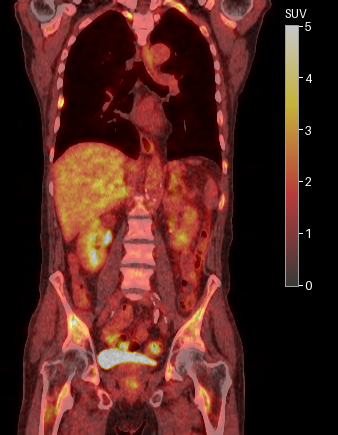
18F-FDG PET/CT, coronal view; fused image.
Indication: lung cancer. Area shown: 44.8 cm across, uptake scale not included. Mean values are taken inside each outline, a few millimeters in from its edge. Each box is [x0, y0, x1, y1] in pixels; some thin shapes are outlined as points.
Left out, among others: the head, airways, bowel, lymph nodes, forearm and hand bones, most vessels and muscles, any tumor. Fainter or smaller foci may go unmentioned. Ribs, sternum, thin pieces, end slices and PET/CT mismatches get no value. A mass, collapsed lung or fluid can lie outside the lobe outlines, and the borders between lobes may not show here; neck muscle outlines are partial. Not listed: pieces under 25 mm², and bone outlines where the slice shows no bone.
The plane lies in the middle of the trunk.
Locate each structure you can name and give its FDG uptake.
Outlined structures:
Left adrenal: [168, 174, 179, 186]
Right adrenal: [115, 182, 124, 207]
Bladder: [101, 352, 114, 365] and [135, 358, 155, 365]; peak above the display maximum of SUV 5
Left kidney: [164, 195, 198, 248]; mean SUV 2.4
Right kidney: [76, 219, 106, 271] and [103, 214, 112, 220]; mean SUV 2.9
Liver: [54, 142, 126, 241] and [134, 163, 137, 168]; mean SUV 2.7
Lower lobe of the left lung: [163, 103, 220, 166]; mean SUV 0.4
Lower lobe of the right lung: [54, 77, 138, 158] and [117, 96, 131, 111]; mean SUV 0.4
Upper lobe of the left lung: [150, 9, 215, 111]; mean SUV 0.4
Upper lobe of the right lung: [63, 11, 134, 83]; mean SUV 0.4
Pancreas: [190, 191, 194, 196]
Spleen: [204, 176, 217, 209] and [188, 159, 200, 164]; mean SUV 1.5
Stomach with its contents: [169, 161, 184, 171]; mean SUV 1.9
Left atrium: [131, 103, 156, 126]; mean SUV 1.5
Aorta: [145, 154, 162, 201] and [150, 45, 169, 63]; mean SUV 2.0
Left iliac artery: outline 152,292 155,292 161,300 163,308 169,317 168,321 164,320 162,309 154,305 151,299; mean SUV 1.4
Left iliac vein: [139, 294, 151, 306] and [159, 319, 167, 333]; mean SUV 1.6
Right iliac vein: outline 117,291 121,292 120,299 116,305 112,307 104,320 98,323 98,317 101,311 109,305 113,294; mean SUV 1.6
Pulmonary artery: [159, 77, 178, 93]
Left gluteus medius: [211, 289, 231, 353]; mean SUV 1.1
Right gluteus medius: [31, 287, 55, 359]; mean SUV 1.2
Left gluteus minimus: [201, 306, 216, 357]; mean SUV 1.0
Right gluteus minimus: [46, 300, 67, 357]; mean SUV 1.1
Left iliopsoas muscle: outline 159,240 161,240 169,266 170,278 173,283 173,305 178,314 187,315 205,289 205,299 202,305 189,320 181,325 174,325 164,308 162,298 157,290 155,247; mean SUV 1.1
Right psoas muscle: outline 119,229 122,229 122,256 119,262 119,275 112,291 112,297 105,308 95,313 90,323 84,323 72,310 68,303 68,298 71,305 76,309 96,312 98,276; mean SUV 1.0
Left iliac bone and acetabulum: outline 211,274 219,279 220,284 210,294 203,309 199,328 203,350 183,353 175,362 177,370 181,373 179,380 173,380 172,378 165,380 165,369 174,336 178,333 179,328 189,321 203,305 206,299 207,279; mean SUV 2.0
Left ischiopubic ramus and ischium: [149, 390, 162, 406]; mean SUV 0.9
Right iliac bone and acetabulum: outline 56,270 59,270 62,276 62,291 67,303 87,328 95,366 97,367 97,385 82,378 82,371 86,366 84,358 76,351 63,350 63,341 68,336 68,315 56,287 49,280 49,276; mean SUV 1.7 away from the focus
Right ischiopubic ramus and ischium: [96, 388, 111, 408]; mean SUV 1.4
Left clavicle: [198, 0, 205, 5]
Right clavicle: [70, 0, 80, 3]
Left femur: [174, 349, 230, 434]; mean SUV 1.1
Right femur: [38, 351, 87, 434]; mean SUV 1.4
Left humerus: [220, 0, 252, 20]; mean SUV 0.6
Right humerus: [31, 0, 55, 21]; mean SUV 0.5
Left scapula: [220, 11, 236, 27] and [205, 0, 213, 8]; mean SUV 2.1
Right scapula: [41, 2, 75, 35]; mean SUV 1.6
Vertebrae (parts of 7 levels): [117, 0, 136, 8] and [150, 0, 161, 8] and [132, 13, 152, 29] and [135, 30, 148, 42] and [129, 197, 148, 215] and [124, 219, 152, 239] and [121, 244, 154, 263] and [120, 268, 152, 288] and [126, 294, 140, 299]; mean SUV 1.8
Right ribs: [123, 11, 130, 18] and [79, 19, 91, 27] and [68, 36, 75, 44] and [61, 51, 67, 59] and [58, 64, 64, 72] and [57, 79, 62, 89] and [58, 96, 62, 108] and [54, 118, 59, 132] and [49, 148, 53, 160] and [49, 182, 51, 194]
Left ribs: [163, 0, 186, 12] and [154, 13, 158, 20] and [199, 26, 208, 36] and [209, 45, 215, 53] and [214, 62, 217, 68] and [215, 75, 219, 83] and [215, 92, 220, 102] and [217, 111, 222, 125] and [218, 135, 223, 149] and [223, 161, 226, 171] and [218, 195, 223, 207]
On PET there is increased uptake at [98, 349, 155, 368], in or next to the bladder (peak above the display maximum of SUV 5). Increased uptake in or close to the right kidney lies at [89, 234, 94, 241], [90, 247, 97, 263] and [103, 232, 110, 245]; highest among them: peak above the display maximum of SUV 5.
Focal uptake in the right iliac bone, at [70, 319, 76, 325]: peak above the display maximum of SUV 5.
There is also increased uptake at [151, 345, 156, 351] (SUV up to 4.9 here), outside the named organs. Uptake is also increased at [119, 343, 125, 348] (peak above the display maximum of SUV 5).